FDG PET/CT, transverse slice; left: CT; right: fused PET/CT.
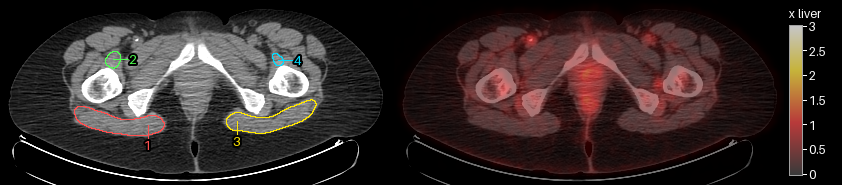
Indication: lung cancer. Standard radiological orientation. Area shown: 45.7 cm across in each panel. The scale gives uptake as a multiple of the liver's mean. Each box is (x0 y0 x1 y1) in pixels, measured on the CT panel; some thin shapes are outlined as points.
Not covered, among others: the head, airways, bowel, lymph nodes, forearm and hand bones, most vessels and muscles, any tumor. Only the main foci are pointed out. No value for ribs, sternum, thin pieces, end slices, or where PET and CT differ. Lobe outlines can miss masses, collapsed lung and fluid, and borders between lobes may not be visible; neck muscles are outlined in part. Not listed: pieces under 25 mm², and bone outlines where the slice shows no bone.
Pelvis.
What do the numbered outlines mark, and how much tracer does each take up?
1: right gluteus maximus, mean uptake 0.3 times the liver's
2: right iliopsoas
3: left gluteus maximus, mean uptake 0.3 times the liver's
4: left iliopsoas
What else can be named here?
Left ischium and pubic bone: outline 200,42 239,87 263,96 263,104 257,113 246,108 241,93 223,74 198,56; mean uptake 0.6 times the liver's
Right ischium: (128 89 152 115); mean uptake 0.6 times the liver's
Right pubic bone: outline 188,43 193,45 194,53 191,58 166,74 171,63 180,55
Left femur: (269 65 308 97); mean uptake 0.5 times the liver's
Right femur: (81 68 121 102); mean uptake 0.6 times the liver's